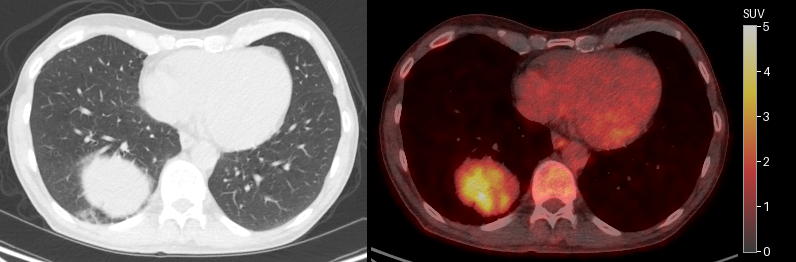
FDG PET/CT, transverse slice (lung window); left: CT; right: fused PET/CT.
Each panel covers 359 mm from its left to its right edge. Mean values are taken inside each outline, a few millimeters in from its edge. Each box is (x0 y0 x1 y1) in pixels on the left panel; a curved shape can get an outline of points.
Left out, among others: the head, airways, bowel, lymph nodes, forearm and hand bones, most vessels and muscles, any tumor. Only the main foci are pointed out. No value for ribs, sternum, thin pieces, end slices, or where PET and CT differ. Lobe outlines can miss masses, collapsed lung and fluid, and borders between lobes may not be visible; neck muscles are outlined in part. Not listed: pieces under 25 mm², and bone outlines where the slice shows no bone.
Chest.
The left lower lobe is at (207 90 340 231), SUVmean about 0.4. The right lower lobe is at (30 67 180 223), SUVmean about 0.4. Right middle lobe (42 35 146 94): SUVmean about 0.3. Left upper lobe (250 31 332 98): SUVmean about 0.2. Myocardium outline 265,55 282,60 291,72 293,86 289,104 271,133 260,142 242,148 224,146 209,133 203,119 203,106 231,74: SUVmean about 1.4. Right atrium, (144 73 199 121), SUVmean about 1.4. Left ventricle (212 63 284 136): SUVmean about 1.6. Right ventricle (171 49 264 105): SUVmean about 1.2. The aorta is at (190 142 217 169), SUVmean about 1.3. Inferior vena cava: (146 102 158 118). Left deep back muscles (186 222 238 245): SUVmean about 0.5. The right deep back muscles are at (125 222 177 241), SUVmean about 0.5. The sternum is at (177 39 203 46). Vertebra (159 161 205 226): SUVmean about 2.1. Right ribs: (59 33 80 47) and (29 59 41 77) and (24 105 29 123) and (29 151 35 170) and (53 204 73 222) and (111 216 141 229). Left ribs: (328 63 337 82) and (342 113 349 131) and (330 158 338 176) and (288 210 310 227) and (221 217 248 234).
There is a focus of increased uptake in the chest, right of the midline (peak SUV 4.8 in this picture), at (90 167 131 211). There is a focus of increased uptake in the chest, right of the midline (peak SUV 3.1 in this picture), at (129 193 137 207).